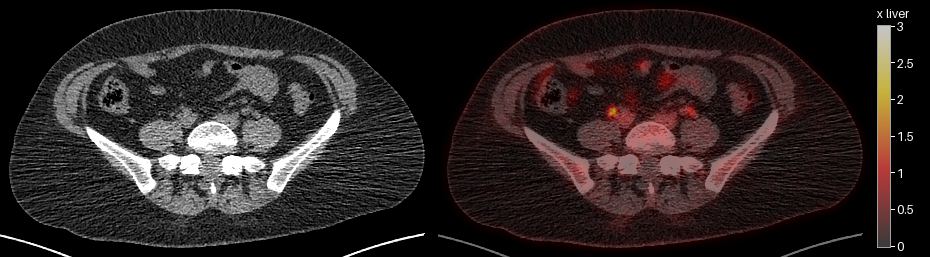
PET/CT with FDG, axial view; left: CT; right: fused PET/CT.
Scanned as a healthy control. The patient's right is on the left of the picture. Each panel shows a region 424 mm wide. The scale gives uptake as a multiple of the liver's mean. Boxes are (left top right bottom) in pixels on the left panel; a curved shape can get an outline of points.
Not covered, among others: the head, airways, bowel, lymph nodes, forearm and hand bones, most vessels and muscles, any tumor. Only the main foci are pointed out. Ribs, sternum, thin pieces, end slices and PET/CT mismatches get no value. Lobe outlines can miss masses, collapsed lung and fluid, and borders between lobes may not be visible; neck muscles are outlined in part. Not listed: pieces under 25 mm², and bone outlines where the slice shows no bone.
Level of the iliac crests.
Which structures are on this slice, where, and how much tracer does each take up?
| Structure | Location | Uptake |
|---|---|---|
| left iliac artery | (242 107 250 114) | - |
| right iliac artery | (182 107 190 114) | - |
| left iliac vein | (215 112 239 128) | - |
| right iliac vein | (179 114 193 128) | - |
| left paraspinal muscles | (219 181 265 213) | about 0.2 x liver |
| right paraspinal muscles | (157 177 207 213) | about 0.2 x liver |
| left gluteus medius | (300 151 322 168) | - |
| right gluteus medius | (102 154 127 176) | - |
| left psoas muscle | (242 118 278 148) | about 0.3 x liver |
| right psoas muscle | (140 120 181 150) | about 0.3 x liver |
| left iliac bone | outline 336,107 339,109 336,130 295,167 279,193 269,190 266,183 275,161 304,146 325,125 | about 0.5 x liver |
| right iliac bone | outline 85,126 90,126 125,151 150,161 150,176 156,183 154,188 143,194 131,172 113,154 102,150 88,136 | about 0.5 x liver |
| sacrum | (222 155 264 171) and (159 154 199 170) | about 0.3 x liver |
| vertebra | (188 121 236 145) and (183 169 198 173) and (225 171 238 174) | about 0.7 x liver |